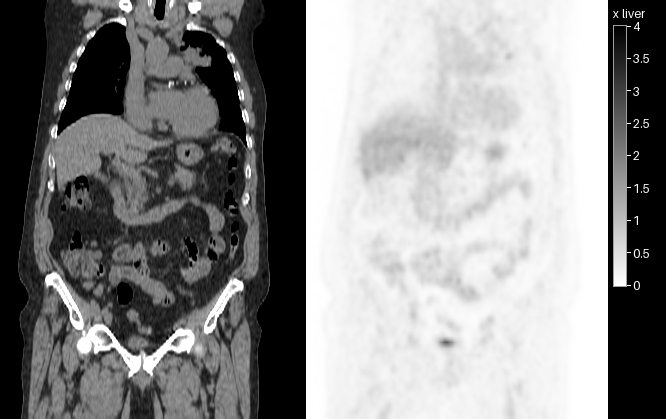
[18F]FDG PET/CT, coronal reformat; left: CT; right: PET, darker meaning more uptake.
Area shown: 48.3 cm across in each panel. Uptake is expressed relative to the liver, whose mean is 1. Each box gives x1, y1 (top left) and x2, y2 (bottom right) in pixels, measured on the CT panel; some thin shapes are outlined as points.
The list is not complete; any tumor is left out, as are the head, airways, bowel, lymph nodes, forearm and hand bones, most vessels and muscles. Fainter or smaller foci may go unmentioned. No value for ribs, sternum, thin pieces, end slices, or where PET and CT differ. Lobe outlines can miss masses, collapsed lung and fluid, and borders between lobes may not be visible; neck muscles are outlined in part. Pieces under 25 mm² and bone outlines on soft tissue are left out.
The plane lies in the middle of the trunk.
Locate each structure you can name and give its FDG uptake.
Outlined structures:
- Bladder: x1=128 y1=335 x2=148 y2=349; up to 2.5 x liver
- Liver: x1=56 y1=113 x2=169 y2=190; here 1.0 times the whole liver's mean
- Lower lobe of the left lung: x1=219 y1=109 x2=245 y2=143; about 0.2 x liver
- Lower lobe of the right lung: outline 62,113 87,113 87,115 80,115 79,118 75,118 74,121 70,121 69,124 62,127 58,133 and x1=91 y1=109 x2=117 y2=115
- Middle lobe of the right lung: x1=63 y1=78 x2=125 y2=112; about 0.3 x liver
- Upper lobe of the left lung: x1=195 y1=31 x2=238 y2=118; about 0.2 x liver
- Upper lobe of the right lung: x1=73 y1=22 x2=129 y2=80; about 0.2 x liver
- Pancreas: x1=126 y1=178 x2=145 y2=208 and x1=173 y1=166 x2=195 y2=190; about 0.5 x liver
- Stomach with its contents: x1=176 y1=144 x2=202 y2=165; about 0.9 x liver
- Left lobe of the thyroid: x1=157 y1=16 x2=172 y2=27
- Right lobe of the thyroid: x1=147 y1=13 x2=156 y2=27
- Heart muscle: outline 194,84 198,84 199,88 206,88 210,96 213,97 218,109 218,118 216,124 207,133 200,133 199,137 178,137 177,133 173,133 170,130 169,122 171,125 181,128 182,131 193,131 194,128 200,128 201,125 205,125 211,115 209,103 204,96 200,96 199,93 186,93 186,88 193,88; about 0.4 x liver
- Left atrium: x1=154 y1=94 x2=182 y2=118; about 0.6 x liver
- Right atrium: x1=126 y1=88 x2=151 y2=127; about 0.7 x liver
- Left ventricle: x1=170 y1=94 x2=210 y2=130; about 0.7 x liver
- Aorta: x1=146 y1=41 x2=168 y2=74; about 0.7 x liver
- Left external iliac artery: x1=180 y1=319 x2=185 y2=324
- Right iliac artery: x1=102 y1=306 x2=107 y2=315
- Left external iliac or femoral vein: x1=173 y1=322 x2=180 y2=330
- Right external iliac vein: x1=105 y1=313 x2=111 y2=324
- Portal or splenic vein: x1=111 y1=156 x2=140 y2=180 and x1=167 y1=178 x2=173 y2=187; about 0.6 x liver
- Pulmonary artery: x1=157 y1=56 x2=181 y2=77; about 0.7 x liver
- Left gluteus minimus: x1=220 y1=300 x2=237 y2=330; about 0.2 x liver
- Right gluteus minimus: x1=50 y1=291 x2=63 y2=327; about 0.3 x liver
- Left iliopsoas muscle: outline 222,288 220,299 212,312 209,312 207,318 204,319 201,337 196,337 193,331 187,327 188,316 194,310 200,310 205,303 209,303 212,297 215,297 and x1=205 y1=347 x2=219 y2=371; about 0.2 x liver
- Right iliopsoas muscle: x1=70 y1=291 x2=101 y2=327 and x1=63 y1=350 x2=78 y2=374; about 0.3 x liver
- Left pelvic bone: outline 175,331 191,331 193,338 191,349 188,352 186,349 181,349 180,352 176,352 175,349 167,349 166,352 162,353 158,362 155,363 150,374 149,371 145,371 143,368 145,356 151,356 152,353 155,353 159,347 162,347 166,341 173,337; about 0.4 x liver
- Left iliac bone: outline 233,278 241,281 243,287 241,290 235,290 228,297 223,309 216,316 214,327 212,330 208,330 206,334 204,330 205,322 215,309 229,281 232,281; about 0.3 x liver
- Right pelvic bone: outline 94,325 104,325 120,347 127,350 132,356 138,356 139,368 137,371 129,374 131,369 117,349 94,349 94,344 88,340 88,331; about 0.4 x liver
- Right iliac bone: outline 52,272 59,275 69,296 77,306 82,319 82,327 75,327 72,324 69,318 69,306 66,305 61,294 52,284 46,284 45,278 47,275 51,275; about 0.4 x liver
- Left clavicle: x1=189 y1=3 x2=200 y2=12
- Right clavicle: x1=119 y1=0 x2=131 y2=12
- Left femur: x1=195 y1=347 x2=199 y2=352
- Right femur: x1=77 y1=338 x2=91 y2=352
- Right ribs: x1=108 y1=19 x2=125 y2=24 and x1=88 y1=31 x2=94 y2=37 and x1=78 y1=47 x2=83 y2=55 and x1=69 y1=63 x2=75 y2=71 and x1=66 y1=81 x2=70 y2=90 and x1=59 y1=100 x2=65 y2=108 and x1=52 y1=125 x2=56 y2=137 and x1=49 y1=156 x2=53 y2=168 and x1=48 y1=181 x2=52 y2=187
- Left ribs: x1=187 y1=25 x2=203 y2=30 and x1=216 y1=41 x2=223 y2=46 and x1=228 y1=56 x2=233 y2=62 and x1=235 y1=72 x2=239 y2=80 and x1=238 y1=91 x2=243 y2=99 and x1=242 y1=109 x2=248 y2=121 and x1=246 y1=134 x2=251 y2=146 and x1=246 y1=166 x2=250 y2=177 and x1=244 y1=194 x2=248 y2=202
Increased uptake in or close to the bladder lies at x1=137 y1=341 x2=143 y2=343; up to 2.5 x liver.